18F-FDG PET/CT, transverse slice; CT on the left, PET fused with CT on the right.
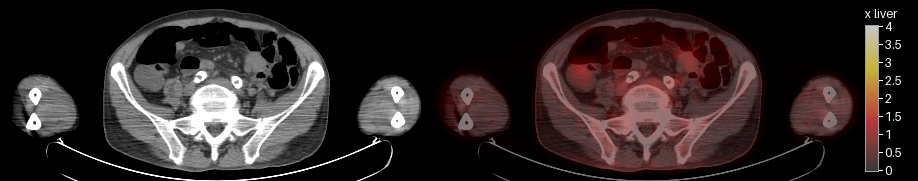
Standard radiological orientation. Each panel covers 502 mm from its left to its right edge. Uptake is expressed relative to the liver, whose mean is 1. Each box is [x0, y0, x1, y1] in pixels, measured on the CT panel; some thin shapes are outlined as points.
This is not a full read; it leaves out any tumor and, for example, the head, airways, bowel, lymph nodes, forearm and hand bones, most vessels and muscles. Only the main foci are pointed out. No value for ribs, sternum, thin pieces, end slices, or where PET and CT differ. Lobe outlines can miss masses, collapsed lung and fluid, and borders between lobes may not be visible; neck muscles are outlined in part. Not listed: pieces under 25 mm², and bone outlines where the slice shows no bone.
Pelvis.
[{"structure": "left iliac artery", "location": "[231, 77, 242, 87]"}, {"structure": "right common iliac artery", "location": "[194, 71, 206, 82]"}, {"structure": "left iliac vein", "location": "[212, 78, 242, 95]"}, {"structure": "right common iliac vein", "location": "[184, 82, 195, 94]"}, {"structure": "left deep back muscles", "location": "[220, 144, 242, 166]", "uptake": "mean uptake 0.3 times the liver's"}, {"structure": "right deep back muscles", "location": "[185, 142, 209, 166]", "uptake": "mean uptake 0.3 times the liver's"}, {"structure": "left gluteus maximus", "location": "[262, 150, 280, 158]"}, {"structure": "left gluteus medius", "location": "outline 319,84 323,86 322,99 307,129 283,144 265,147 267,140 308,99", "uptake": "mean uptake 0.3 times the liver's"}, {"structure": "right gluteus medius", "location": "outline 112,85 149,122 164,141 165,149 136,137 123,126 112,102", "uptake": "mean uptake 0.3 times the liver's"}, {"structure": "left iliopsoas", "location": "outline 304,76 299,96 286,107 269,115 259,112 258,99 248,92 249,85 262,84 263,100 270,103 293,90", "uptake": "mean uptake 0.3 times the liver's"}, {"structure": "right psoas", "location": "[164, 80, 182, 106]", "uptake": "mean uptake 0.3 times the liver's"}, {"structure": "right iliacus", "location": "outline 131,85 151,104 168,108 170,110 169,114 166,116 159,115 144,107 135,97"}, {"structure": "left ilium", "location": "outline 313,62 320,65 322,77 301,103 261,143 253,161 246,162 243,146 254,135 263,119 280,114 299,98 305,86 309,66", "uptake": "mean uptake 0.5 times the liver's"}, {"structure": "right ilium", "location": "outline 118,63 124,68 134,99 144,109 170,124 184,148 180,163 177,164 170,157 169,147 155,125 128,100 111,74 112,67", "uptake": "mean uptake 0.6 times the liver's"}, {"structure": "sacrum", "location": "outline 229,107 235,108 244,117 260,119 260,123 242,135 231,131 230,136 226,136 218,145 215,154 212,153 211,144 203,134 199,135 199,131 194,134 185,133 170,123 190,116 197,108 211,111", "uptake": "mean uptake 0.6 times the liver's"}, {"structure": "vertebra", "location": "[192, 85, 235, 105]", "uptake": "mean uptake 0.6 times the liver's"}]